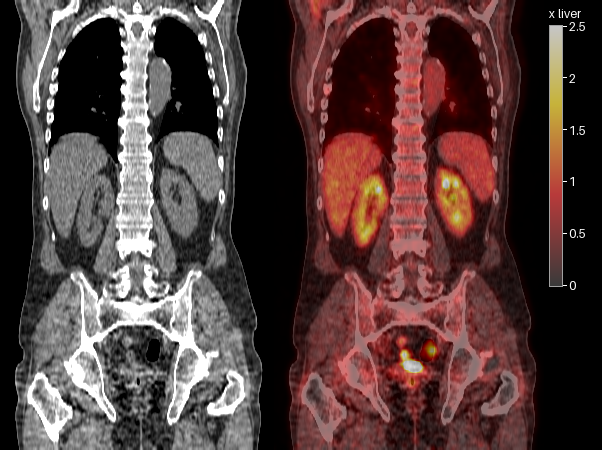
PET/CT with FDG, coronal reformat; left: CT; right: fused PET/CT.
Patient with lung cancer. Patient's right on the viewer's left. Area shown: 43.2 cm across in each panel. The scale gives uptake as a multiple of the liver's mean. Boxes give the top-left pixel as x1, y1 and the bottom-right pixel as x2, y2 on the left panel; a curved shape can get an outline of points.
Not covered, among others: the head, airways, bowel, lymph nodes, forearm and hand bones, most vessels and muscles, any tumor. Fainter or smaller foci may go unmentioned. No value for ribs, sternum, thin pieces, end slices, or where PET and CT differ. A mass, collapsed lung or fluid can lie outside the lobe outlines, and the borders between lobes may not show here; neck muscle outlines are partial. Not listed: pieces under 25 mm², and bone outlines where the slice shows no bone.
The plane lies in the back part of the trunk.
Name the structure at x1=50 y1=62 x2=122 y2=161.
Right lower lobe, mean uptake 0.3 times the liver's.
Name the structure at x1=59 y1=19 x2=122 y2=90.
Right upper lobe, mean uptake 0.2 times the liver's.
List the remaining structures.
Left gluteus minimus: x1=201 y1=341 x2=216 y2=349 and x1=223 y1=359 x2=224 y2=365
Right scapula: outline 71,0 78,0 76,11 70,11 69,15 60,18 52,28 49,46 39,72 39,108 38,111 35,111 33,102 34,81 37,77 40,59 49,40 53,9 64,9; mean uptake 0.4 times the liver's
Right psoas: x1=96 y1=212 x2=115 y2=271; mean uptake 0.3 times the liver's
Left kidney: x1=160 y1=169 x2=197 y2=236; mean uptake 1.4 times the liver's
Right ilium, acetabulum and ischium: outline 72,272 81,272 88,286 91,287 97,297 97,318 101,336 100,340 93,341 92,346 101,369 103,393 107,402 114,409 115,421 110,421 105,409 101,408 94,396 91,396 87,390 83,390 82,386 77,386 76,383 73,383 72,375 65,365 65,362 68,362 76,350 79,349 82,330 80,287 70,277; mean uptake 0.5 times the liver's
Left upper lobe: x1=154 y1=19 x2=205 y2=71; mean uptake 0.2 times the liver's
Liver: x1=46 y1=134 x2=107 y2=236; mean uptake on this slice 1.0 times the whole liver's mean
Left gluteus maximus: x1=232 y1=331 x2=243 y2=368
Left gluteus medius: x1=194 y1=278 x2=235 y2=368; mean uptake 0.3 times the liver's
Right kidney: x1=77 y1=175 x2=113 y2=246; mean uptake 1.4 times the liver's
Aorta: x1=149 y1=56 x2=171 y2=115; mean uptake 0.7 times the liver's
Vertebrae (parts of 17 levels): x1=133 y1=3 x2=140 y2=11 and x1=112 y1=6 x2=161 y2=24 and x1=125 y1=25 x2=149 y2=46 and x1=126 y1=47 x2=148 y2=61 and x1=124 y1=59 x2=146 y2=74 and x1=123 y1=75 x2=147 y2=90 and x1=123 y1=91 x2=146 y2=105 and x1=121 y1=106 x2=147 y2=121 and x1=120 y1=122 x2=150 y2=140 and x1=120 y1=141 x2=150 y2=158 and x1=120 y1=159 x2=151 y2=180 and x1=117 y1=181 x2=152 y2=199 and x1=116 y1=200 x2=151 y2=221 and x1=116 y1=222 x2=152 y2=243 and x1=117 y1=244 x2=151 y2=258 and x1=113 y1=266 x2=128 y2=277 and x1=144 y1=266 x2=157 y2=274 and x1=145 y1=278 x2=168 y2=296 and x1=103 y1=281 x2=129 y2=296 and x1=133 y1=297 x2=138 y2=299 and x1=131 y1=303 x2=137 y2=305 and x1=139 y1=303 x2=143 y2=305; mean uptake 0.7 times the liver's
Spleen: x1=163 y1=131 x2=219 y2=199; mean uptake 0.8 times the liver's
Left psoas: x1=153 y1=206 x2=174 y2=271; mean uptake 0.3 times the liver's
Left ilium, acetabulum and ischium: outline 192,269 195,272 201,272 200,277 191,284 190,324 192,340 201,353 210,353 213,350 216,355 210,359 210,365 207,369 208,374 190,387 189,396 186,402 183,403 176,421 173,424 169,424 167,412 168,406 173,399 173,375 179,352 179,341 171,340 168,334 173,321 173,306 176,302 175,294 178,294 181,287 184,286; mean uptake 0.4 times the liver's
Left scapula: outline 217,0 224,0 217,12 215,24 223,50 227,75 228,96 226,105 224,97 227,93 227,84 217,31 211,21 208,21 207,18 200,18 198,12 195,11 195,9 199,9 200,12 210,12; mean uptake 0.3 times the liver's
Left deep back muscles: x1=141 y1=0 x2=159 y2=11; mean uptake 0.5 times the liver's
Right gluteus minimus: outline 72,347 72,349 71,350 71,352 70,353 70,355 68,355 67,356 67,358 64,358 63,359 63,361 62,362 62,365 61,366 61,368 58,368 57,369 57,371 54,371 54,369 53,368 53,366 54,365 54,362 55,362 56,361 56,359 60,359 61,358 61,356 64,356 65,355 65,353 67,353 68,352 68,350 71,350 72,349 and x1=74 y1=331 x2=78 y2=343
Sacrum: x1=98 y1=294 x2=174 y2=336; mean uptake 0.5 times the liver's
Left lower lobe: x1=159 y1=56 x2=216 y2=143; mean uptake 0.3 times the liver's
Left ribs: x1=163 y1=9 x2=188 y2=21 and x1=150 y1=28 x2=155 y2=33 and x1=199 y1=34 x2=205 y2=46 and x1=206 y1=53 x2=211 y2=61 and x1=209 y1=69 x2=213 y2=80 and x1=213 y1=87 x2=218 y2=96 and x1=217 y1=106 x2=221 y2=118 and x1=218 y1=128 x2=221 y2=140 and x1=219 y1=156 x2=222 y2=171 and x1=220 y1=191 x2=224 y2=202
Right femur: x1=28 y1=375 x2=71 y2=446; mean uptake 0.3 times the liver's
Right deep back muscles: x1=113 y1=0 x2=131 y2=11; mean uptake 0.5 times the liver's
Left femur: x1=208 y1=372 x2=244 y2=415; mean uptake 0.1 times the liver's
Right ribs: outline 101,9 112,9 113,15 105,15 104,18 94,18 93,21 89,21 85,27 81,27 80,30 72,36 73,31 81,22 92,19 and x1=120 y1=28 x2=124 y2=33 and x1=122 y1=44 x2=125 y2=49 and x1=59 y1=50 x2=64 y2=58 and x1=52 y1=69 x2=57 y2=80 and x1=50 y1=84 x2=56 y2=93 and x1=47 y1=100 x2=52 y2=108 and x1=47 y1=112 x2=52 y2=124 and x1=45 y1=131 x2=49 y2=143 and x1=45 y1=159 x2=47 y2=171 and x1=43 y1=197 x2=47 y2=208
Right gluteus medius: x1=34 y1=278 x2=77 y2=374; mean uptake 0.3 times the liver's
Increased uptake in or close to the left kidney lies at x1=168 y1=178 x2=175 y2=186, x1=179 y1=178 x2=183 y2=186 and x1=181 y1=212 x2=185 y2=221; highest among them: peak above 2.5 times the liver's mean, the top of the scale. Increased uptake in or close to the right kidney lies at x1=101 y1=184 x2=107 y2=193; peak above 2.5 times the liver's mean, the top of the scale.
There is increased uptake outside the named organs at x1=156 y1=347 x2=159 y2=352 (peak uptake 2.4 times the liver's mean). Uptake is also increased at x1=127 y1=353 x2=148 y2=371 (peak above 2.5 times the liver's mean, the top of the scale).